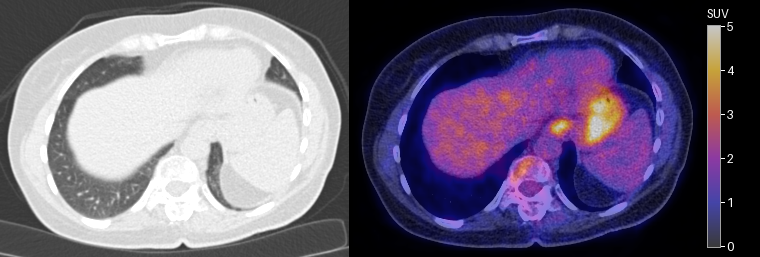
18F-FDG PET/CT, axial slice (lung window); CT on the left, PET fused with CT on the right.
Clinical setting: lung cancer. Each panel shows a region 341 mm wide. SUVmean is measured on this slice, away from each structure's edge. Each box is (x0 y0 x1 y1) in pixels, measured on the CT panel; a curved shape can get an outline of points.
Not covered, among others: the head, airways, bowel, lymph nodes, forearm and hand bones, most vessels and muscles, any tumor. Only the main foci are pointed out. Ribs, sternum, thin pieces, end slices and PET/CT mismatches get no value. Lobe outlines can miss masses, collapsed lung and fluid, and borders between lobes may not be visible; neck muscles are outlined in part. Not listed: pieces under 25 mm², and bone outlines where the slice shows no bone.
Lower chest and upper abdomen.
| Structure | Location | Uptake |
|---|---|---|
| liver | (68 75 201 176) and (205 98 235 111) | SUVmean 2.3 |
| left lower lobe | outline 216,141 220,144 223,158 218,171 221,194 227,203 240,210 222,205 208,188 205,172 211,143 and (288 84 301 99) | - |
| right lower lobe | outline 68,97 75,100 64,132 67,145 73,159 90,175 104,180 123,180 162,147 172,143 158,160 141,196 115,216 101,219 84,216 67,203 54,183 48,165 48,135 62,98 | SUVmean 0.7 |
| right middle lobe | (64 55 141 97) | SUVmean 0.4 |
| left upper lobe | (265 57 295 86) | - |
| spleen | (230 109 298 190) | SUVmean 1.7 |
| stomach | (219 92 274 150) | SUVmean 3.9 |
| myocardium | (225 51 260 88) | - |
| left ventricle | (238 57 254 74) | - |
| right ventricle | (179 49 237 88) | SUVmean 1.6 |
| aorta | (181 137 209 159) | SUVmean 1.7 |
| inferior vena cava | (155 120 178 139) | SUVmean 1.9 |
| left deep back muscles | (188 211 230 230) | SUVmean 1.0 |
| right deep back muscles | (128 208 164 227) | SUVmean 0.7 |
| sternum | (167 31 190 42) | - |
| vertebrae (parts of two levels) | (147 155 194 215) and outline 193,166 200,180 197,193 207,204 207,210 196,210 195,201 182,196 193,183 190,180 195,173 | SUVmean 2.4 |
| right ribs | (59 66 83 96) and (45 114 53 133) and (41 146 46 160) and (47 174 57 193) and (131 184 152 211) and (82 217 109 227) | - |
| left ribs | (265 44 287 66) and (299 83 307 99) and (304 109 309 123) and (301 138 306 151) and (292 164 300 179) and (202 186 223 210) and (247 203 274 216) | - |